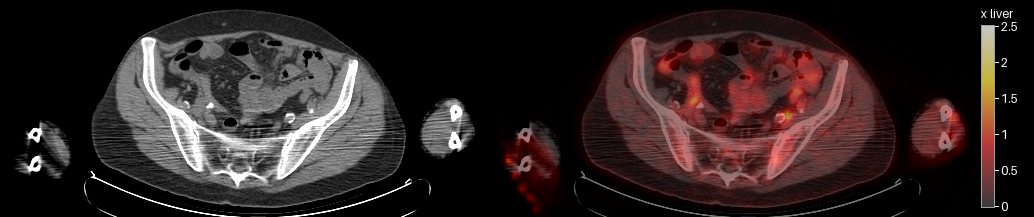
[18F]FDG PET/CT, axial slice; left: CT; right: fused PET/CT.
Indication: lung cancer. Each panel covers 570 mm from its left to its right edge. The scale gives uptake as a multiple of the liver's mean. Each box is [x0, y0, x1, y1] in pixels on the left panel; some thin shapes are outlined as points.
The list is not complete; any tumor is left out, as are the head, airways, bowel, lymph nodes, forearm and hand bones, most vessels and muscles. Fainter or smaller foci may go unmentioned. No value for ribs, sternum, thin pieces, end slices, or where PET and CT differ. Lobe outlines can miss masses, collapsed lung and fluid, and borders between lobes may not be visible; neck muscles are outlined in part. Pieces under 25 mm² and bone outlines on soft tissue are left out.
Pelvic level.
Anatomy and uptake:
- Left iliac artery: [307, 102, 314, 113]
- Right iliac artery: [188, 103, 194, 109]
- Left iliac vein: [295, 113, 309, 124]
- Right iliac vein: [193, 104, 204, 114]
- Left deep back muscles: [245, 179, 260, 187]
- Right deep back muscles: [211, 174, 232, 185]
- Left gluteus maximus: outline 355,147 364,147 365,152 349,166 294,187 277,188 305,168; mean uptake 0.3 times the liver's
- Right gluteus maximus: outline 135,130 145,133 183,162 197,178 185,177 145,153 133,138; mean uptake 0.2 times the liver's
- Left gluteus medius: outline 368,80 377,87 380,96 380,123 375,134 368,140 308,160 315,150 358,113 364,103 364,89; mean uptake 0.3 times the liver's
- Right gluteus medius: outline 126,63 130,65 132,81 144,102 170,131 175,143 173,147 122,114 117,100 117,79 121,67; mean uptake 0.2 times the liver's
- Left gluteus minimus: outline 358,71 367,77 359,106 347,122 329,132 328,128 346,111 351,102 354,79; mean uptake 0.3 times the liver's
- Right gluteus minimus: outline 138,53 145,88 162,110 163,116 152,108 136,83 135,58
- Left iliopsoas: outline 344,66 347,68 347,75 335,105 322,117 311,119 309,101 323,100; mean uptake 0.3 times the liver's
- Right iliopsoas: outline 156,64 161,68 165,86 177,91 185,108 171,104 160,94 155,83; mean uptake 0.1 times the liver's
- Left ilium: outline 350,60 357,61 357,68 347,108 321,133 301,162 286,176 277,178 291,135 305,124 328,114 337,104; mean uptake 0.6 times the liver's
- Right ilium: outline 146,37 154,39 152,58 156,90 164,100 181,110 192,122 192,131 199,150 198,171 186,161 167,113 145,86 141,40; mean uptake 0.4 times the liver's
- Sacrum: [193, 123, 290, 185]; mean uptake 0.3 times the liver's